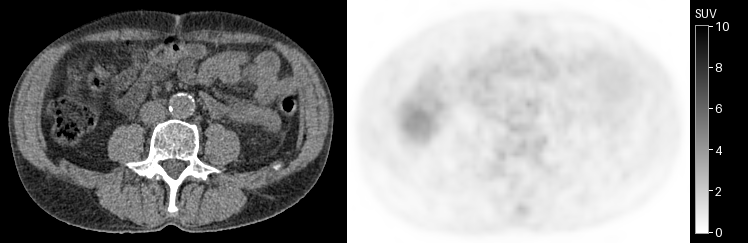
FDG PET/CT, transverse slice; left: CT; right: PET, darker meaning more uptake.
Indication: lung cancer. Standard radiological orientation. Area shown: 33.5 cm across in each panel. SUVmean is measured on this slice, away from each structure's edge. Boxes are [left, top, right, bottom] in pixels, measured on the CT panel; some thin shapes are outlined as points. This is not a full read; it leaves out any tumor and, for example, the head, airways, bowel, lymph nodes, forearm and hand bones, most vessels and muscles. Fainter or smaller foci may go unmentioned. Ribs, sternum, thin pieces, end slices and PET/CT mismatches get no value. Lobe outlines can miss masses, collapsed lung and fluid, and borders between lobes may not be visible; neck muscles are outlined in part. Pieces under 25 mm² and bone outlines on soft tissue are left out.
Abdominal level.
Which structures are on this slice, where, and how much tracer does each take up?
Aorta [170, 92, 193, 116]: mean SUV 2.0. IVC, [141, 102, 166, 121], mean SUV 1.6. The left paraspinal muscles are at [181, 178, 243, 222], mean SUV 0.8. Right paraspinal muscles, [101, 175, 167, 222], mean SUV 0.7. The left psoas muscle is at [205, 125, 238, 164], mean SUV 0.9. Right psoas muscle, [108, 125, 144, 161], mean SUV 1.0. Left iliac bone: [273, 165, 280, 168]. The vertebra is at outline 168,120 180,120 195,126 198,135 196,157 218,171 210,171 204,179 187,174 176,186 173,200 176,210 173,211 168,210 170,185 160,173 147,176 128,167 128,163 147,159 154,129, mean SUV 1.9.